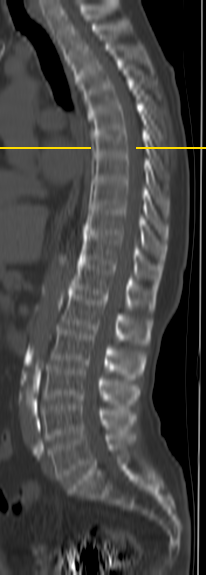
The yellow line on this side view shows where the following axial slice lies.
The line crosses the T7 vertebral body.
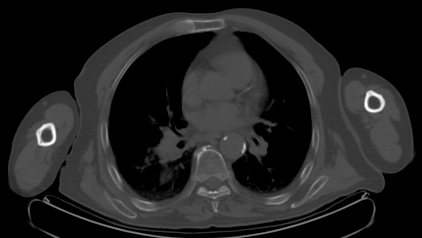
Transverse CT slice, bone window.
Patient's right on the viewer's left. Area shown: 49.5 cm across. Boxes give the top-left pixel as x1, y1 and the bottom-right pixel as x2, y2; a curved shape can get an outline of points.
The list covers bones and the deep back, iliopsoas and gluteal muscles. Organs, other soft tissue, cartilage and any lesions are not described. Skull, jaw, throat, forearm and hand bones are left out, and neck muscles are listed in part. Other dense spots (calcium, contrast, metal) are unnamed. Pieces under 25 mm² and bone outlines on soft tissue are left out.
Anatomy:
Part of T6: x1=212 y1=201 x2=217 y2=211
T7 vertebra: x1=195 y1=147 x2=227 y2=181 and x1=197 y1=187 x2=230 y2=198
Left 4th rib: x1=297 y1=68 x2=315 y2=105
Left 5th rib: x1=312 y1=129 x2=318 y2=152
Left 6th rib: x1=300 y1=164 x2=312 y2=184
Left 7th rib: x1=265 y1=194 x2=288 y2=204
Right 4th rib: x1=112 y1=54 x2=136 y2=88
Right 5th rib: x1=101 y1=123 x2=108 y2=150
Right 6th rib: x1=108 y1=166 x2=121 y2=189
Right 7th rib: x1=133 y1=200 x2=158 y2=210
Sternum: x1=189 y1=19 x2=224 y2=31
Left humerus: x1=364 y1=90 x2=384 y2=112
Right humerus: x1=35 y1=122 x2=56 y2=146
Left scapula: outline 321,175 327,177 323,185 300,204 291,206 305,197 315,180
Right scapula: x1=109 y1=198 x2=136 y2=217
Left deep back muscles: x1=220 y1=197 x2=247 y2=212
Right deep back muscles: x1=182 y1=198 x2=210 y2=215